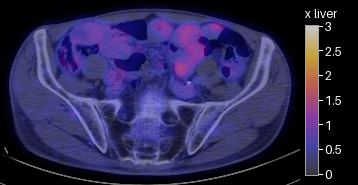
PET/CT with FDG, axial view; fused image.
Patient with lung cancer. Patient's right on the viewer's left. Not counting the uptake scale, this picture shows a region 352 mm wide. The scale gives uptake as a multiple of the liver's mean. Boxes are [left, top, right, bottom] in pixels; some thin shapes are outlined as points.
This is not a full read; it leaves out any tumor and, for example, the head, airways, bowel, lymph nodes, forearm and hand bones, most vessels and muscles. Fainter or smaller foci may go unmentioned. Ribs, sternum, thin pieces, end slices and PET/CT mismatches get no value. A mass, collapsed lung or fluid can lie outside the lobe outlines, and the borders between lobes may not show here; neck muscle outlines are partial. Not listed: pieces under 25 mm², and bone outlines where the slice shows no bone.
Pelvis.
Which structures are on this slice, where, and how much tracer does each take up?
| Structure | Location | Uptake |
|---|---|---|
| left iliac artery | [192, 78, 197, 83] | - |
| right iliac artery | [108, 70, 113, 73] | - |
| left iliac vein | [170, 81, 196, 97] | - |
| right iliac vein | [103, 73, 114, 85] | - |
| right deep back muscles | [121, 160, 131, 165] | - |
| left gluteus maximus | outline 247,130 253,131 254,137 244,146 214,159 190,162 215,144 | mean uptake 0.3 times the liver's |
| right gluteus maximus | [34, 124, 106, 163] | mean uptake 0.3 times the liver's |
| left gluteus medius | outline 280,69 286,74 287,87 274,113 264,121 242,125 211,141 210,136 220,123 234,111 259,97 272,84 | mean uptake 0.3 times the liver's |
| right gluteus medius | outline 20,68 35,89 77,120 79,130 67,130 50,121 34,118 25,111 13,85 14,73 | mean uptake 0.3 times the liver's |
| left gluteus minimus | [236, 92, 260, 108] | - |
| right gluteus minimus | outline 30,49 33,51 35,73 38,79 60,101 31,84 28,78 27,62 | - |
| left psoas | [195, 60, 221, 87] | mean uptake 0.3 times the liver's |
| left iliacus | [215, 81, 244, 99] | mean uptake 0.3 times the liver's |
| right iliopsoas | [51, 56, 108, 93] | mean uptake 0.3 times the liver's |
| left ilium | outline 263,38 268,38 274,45 264,85 223,114 202,144 190,154 187,150 188,135 202,112 203,105 207,102 228,101 248,85 259,60 | mean uptake 0.4 times the liver's |
| right ilium | outline 40,29 44,30 45,48 54,79 70,93 93,101 93,107 105,131 104,151 93,142 74,110 39,80 33,36 | mean uptake 0.4 times the liver's |
| sacrum | [95, 95, 202, 164] | mean uptake 0.4 times the liver's |